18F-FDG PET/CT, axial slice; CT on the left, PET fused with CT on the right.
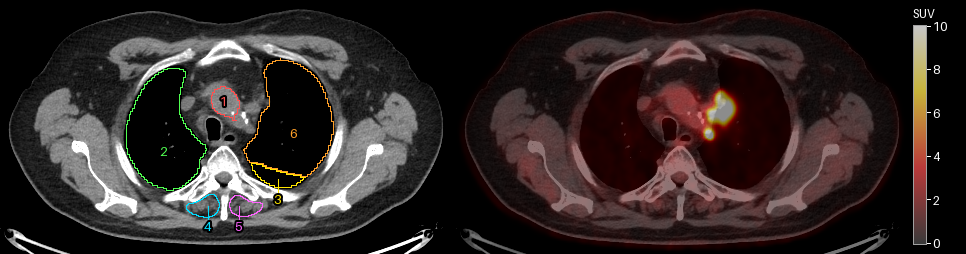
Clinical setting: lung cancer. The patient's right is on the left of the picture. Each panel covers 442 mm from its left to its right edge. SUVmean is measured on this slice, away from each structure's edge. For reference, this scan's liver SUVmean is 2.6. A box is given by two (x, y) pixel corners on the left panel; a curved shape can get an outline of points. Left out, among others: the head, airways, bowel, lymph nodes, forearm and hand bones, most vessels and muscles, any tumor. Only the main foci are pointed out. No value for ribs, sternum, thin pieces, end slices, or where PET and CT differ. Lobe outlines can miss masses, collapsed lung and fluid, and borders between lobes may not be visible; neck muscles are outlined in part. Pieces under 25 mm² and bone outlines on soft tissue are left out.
Thoracic level.
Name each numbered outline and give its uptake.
1: aorta, mean SUV 2.3, similar to the liver
2: upper lobe of the right lung, mean SUV 0.8, well below the liver
3: lower lobe of the left lung
4: right paraspinal muscles, mean SUV 0.9
5: left paraspinal muscles, mean SUV 0.9
6: upper lobe of the left lung, mean SUV 0.8 away from the focus, well below the liver
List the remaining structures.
Left scapula: outline (372, 144) (380, 144) (382, 151) (369, 157) (362, 174) (348, 188) (346, 200) (349, 206) (343, 209) (329, 203) (312, 211) (314, 201) (336, 194) (358, 176) (365, 162) (367, 148); mean SUV 0.8
Right scapula: outline (74, 141) (85, 143) (93, 172) (108, 188) (135, 200) (134, 211) (123, 203) (114, 203) (103, 210) (97, 208) (97, 203) (104, 198) (104, 189) (92, 174) (87, 157) (73, 150); mean SUV 0.8
Sternum: (199, 41)-(249, 65)
Vertebrae (parts of two levels): (207, 146)-(239, 172) and outline (211, 175) (218, 186) (210, 189) (199, 199) (190, 200) (189, 197) (192, 193) (198, 187) (204, 185) and (228, 175)-(257, 199) and (221, 194)-(228, 219); mean SUV 1.3
Right ribs: outline (174, 57) (178, 58) (175, 63) (152, 75) (134, 95) (141, 79) (149, 69) (164, 60) and (118, 148)-(140, 186) and outline (203, 167) (207, 173) (206, 177) (186, 198) (164, 200) (168, 194) (192, 182)
Left ribs: (276, 50)-(311, 69) and (323, 131)-(341, 173) and outline (241, 170) (269, 187) (292, 193) (294, 197) (291, 200) (283, 200) (260, 195) (242, 179)
Focal uptake at the edge of the upper lobe of the left lung, at (246, 90)-(281, 140): peak above the display maximum of SUV 10.